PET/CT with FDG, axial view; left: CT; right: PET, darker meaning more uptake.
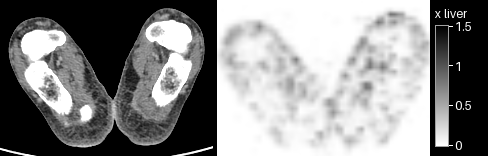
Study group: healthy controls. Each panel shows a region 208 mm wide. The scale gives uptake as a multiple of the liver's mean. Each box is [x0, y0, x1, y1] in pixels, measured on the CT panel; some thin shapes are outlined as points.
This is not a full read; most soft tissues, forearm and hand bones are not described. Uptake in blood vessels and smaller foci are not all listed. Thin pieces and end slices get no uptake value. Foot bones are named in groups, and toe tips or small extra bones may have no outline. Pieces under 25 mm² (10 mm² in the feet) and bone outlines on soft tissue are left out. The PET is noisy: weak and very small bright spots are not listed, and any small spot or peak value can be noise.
Ankle or foot level.
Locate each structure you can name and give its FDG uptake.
Outlined structures:
- Left tarsal bones: [146, 20, 191, 108]; mean uptake 0.1 times the liver's
- Right tarsal bones: [21, 29, 92, 121]; mean uptake 0.1 times the liver's